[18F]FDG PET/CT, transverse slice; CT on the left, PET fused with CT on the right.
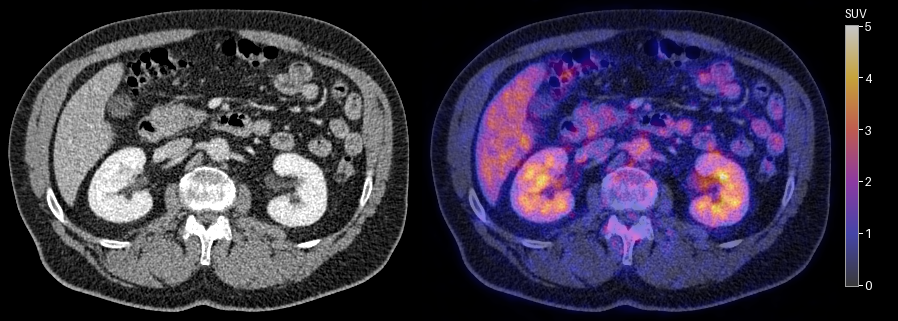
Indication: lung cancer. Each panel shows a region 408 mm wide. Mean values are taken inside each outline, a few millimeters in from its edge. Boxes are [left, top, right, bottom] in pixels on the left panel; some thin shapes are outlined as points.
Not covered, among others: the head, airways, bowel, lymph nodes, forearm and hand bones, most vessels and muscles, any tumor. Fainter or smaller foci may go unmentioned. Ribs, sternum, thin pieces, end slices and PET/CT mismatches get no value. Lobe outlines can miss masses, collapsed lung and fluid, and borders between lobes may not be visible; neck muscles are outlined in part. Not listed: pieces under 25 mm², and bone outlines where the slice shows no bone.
Abdomen.
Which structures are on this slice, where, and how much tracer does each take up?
Gallbladder at [109, 96, 131, 115]. Left kidney, [268, 153, 327, 226], mean SUV 2.8. Right kidney [88, 147, 151, 221]: mean SUV 2.8. The liver is at [54, 62, 122, 205], mean SUV 2.4. Pancreas [161, 104, 207, 134]: mean SUV 1.8. The aorta is at [206, 138, 228, 160], mean SUV 2.4. IVC, [165, 138, 191, 157], mean SUV 1.4. Left paraspinal muscles, [214, 232, 294, 285], mean SUV 0.6. Right paraspinal muscles, [112, 235, 197, 283], mean SUV 0.6. Left psoas muscle: [237, 184, 248, 212]. Right psoas muscle: [165, 186, 177, 215]. Vertebrae (parts of two levels) [180, 167, 234, 209] and [183, 215, 194, 238] and [218, 216, 231, 238] and [194, 222, 220, 263]: mean SUV 1.7. Right ribs at [46, 189, 62, 220] and [100, 239, 127, 246]. Left ribs at [362, 173, 371, 203] and [300, 239, 319, 246].
On PET there is increased uptake at [297, 172, 305, 180], in or next to the left kidney (SUV up to 4.8 here). Increased uptake in or close to the right kidney lies at [116, 177, 121, 183]; SUV up to 4.4 here.